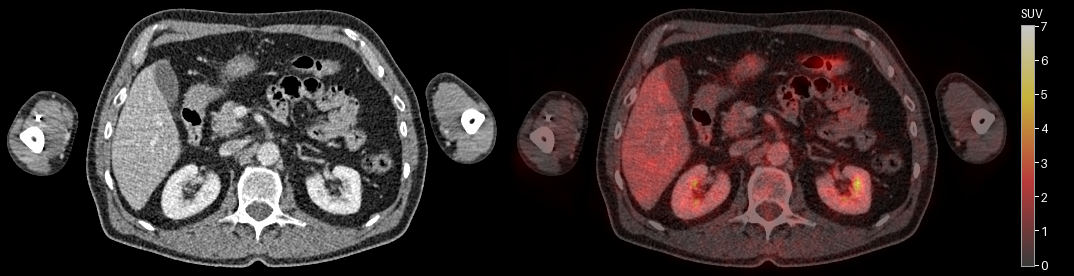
18F-FDG PET/CT, axial slice; CT on the left, PET fused with CT on the right.
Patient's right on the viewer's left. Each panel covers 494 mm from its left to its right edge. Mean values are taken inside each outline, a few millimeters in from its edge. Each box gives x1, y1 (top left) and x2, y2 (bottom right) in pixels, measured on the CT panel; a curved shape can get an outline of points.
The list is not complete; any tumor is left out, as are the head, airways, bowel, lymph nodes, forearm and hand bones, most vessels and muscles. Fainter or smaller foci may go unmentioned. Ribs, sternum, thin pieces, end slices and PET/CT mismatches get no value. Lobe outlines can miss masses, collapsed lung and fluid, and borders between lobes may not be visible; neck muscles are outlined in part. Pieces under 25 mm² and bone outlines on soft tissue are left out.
Abdomen.
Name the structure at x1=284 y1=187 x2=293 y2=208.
Left psoas.
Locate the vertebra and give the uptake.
Outline 246,167 265,167 277,173 280,182 277,208 303,225 291,221 280,225 272,221 260,229 257,238 255,227 248,221 224,218 233,215 240,206 238,181; SUVmean about 1.2.
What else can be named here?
Right kidney: x1=161 y1=164 x2=219 y2=218; SUVmean about 1.9, similar to the liver
Left deep back muscles: x1=263 y1=226 x2=347 y2=255; SUVmean about 0.5
Liver: x1=112 y1=62 x2=180 y2=209; SUVmean about 1.7
Right deep back muscles: x1=167 y1=227 x2=253 y2=255; SUVmean about 0.4
Left kidney: x1=306 y1=165 x2=360 y2=214; SUVmean about 2.2, above the liver
Right humerus: x1=20 y1=126 x2=43 y2=152; SUVmean about 0.6
Left ribs: x1=394 y1=96 x2=404 y2=109 and x1=400 y1=122 x2=405 y2=135 and x1=405 y1=164 x2=408 y2=177 and x1=366 y1=216 x2=379 y2=225
Right ribs: x1=114 y1=89 x2=126 y2=104 and x1=104 y1=122 x2=111 y2=137 and x1=106 y1=170 x2=111 y2=188 and x1=140 y1=221 x2=153 y2=229
Pancreas: x1=212 y1=101 x2=242 y2=135; SUVmean about 1.1, below the liver
Right psoas: x1=223 y1=187 x2=233 y2=208
Inferior vena cava: x1=220 y1=139 x2=242 y2=155; SUVmean about 0.8, below the liver
Aorta: x1=257 y1=142 x2=279 y2=164; SUVmean about 1.5, similar to the liver
Left humerus: x1=461 y1=109 x2=483 y2=133; SUVmean about 0.4
Gallbladder: x1=154 y1=61 x2=177 y2=106; SUVmean about 0.8, below the liver
Stomach: x1=223 y1=56 x2=256 y2=83 and x1=189 y1=84 x2=223 y2=104; SUVmean about 1.1, below the liver
Increased uptake in or close to the left kidney lies at x1=345 y1=179 x2=349 y2=188; peak SUV 5.0 in this picture.